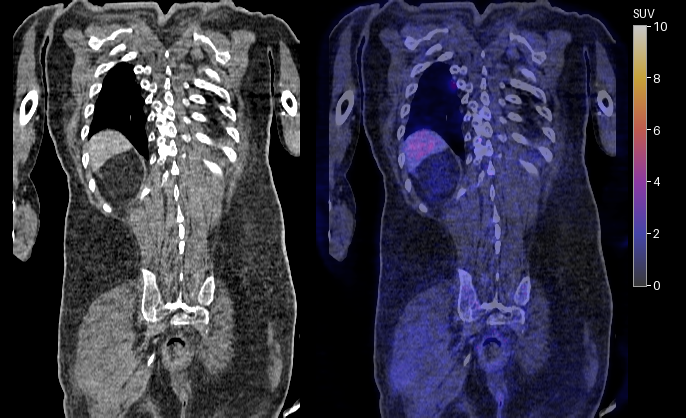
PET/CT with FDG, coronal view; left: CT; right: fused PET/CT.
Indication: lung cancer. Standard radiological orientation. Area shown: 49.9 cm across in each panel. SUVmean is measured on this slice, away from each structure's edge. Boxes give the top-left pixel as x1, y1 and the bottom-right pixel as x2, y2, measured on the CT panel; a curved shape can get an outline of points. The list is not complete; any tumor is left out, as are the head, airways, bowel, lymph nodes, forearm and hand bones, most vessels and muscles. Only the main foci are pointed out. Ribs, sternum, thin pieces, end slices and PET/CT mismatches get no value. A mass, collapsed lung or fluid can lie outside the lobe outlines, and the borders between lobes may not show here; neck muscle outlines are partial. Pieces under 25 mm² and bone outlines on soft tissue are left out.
The plane lies in the back part of the trunk.
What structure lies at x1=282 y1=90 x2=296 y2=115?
Left humerus, mean SUV 0.9.
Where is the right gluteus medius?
At x1=136 y1=277 x2=140 y2=288.
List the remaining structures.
Right iliac bone: x1=141 y1=270 x2=159 y2=320; mean SUV 1.9
Sacrum: outline 180,292 182,304 188,307 203,307 207,311 206,323 201,320 196,321 193,310 185,313 192,321 189,323 171,323 173,315 182,315 185,312 181,306 176,306 172,312 162,314 157,320 152,320 154,311 159,307 165,306 168,302 169,304 176,302; mean SUV 1.6
Liver: x1=88 y1=129 x2=131 y2=170; mean SUV 2.7
Right scapula: outline 119,28 129,28 129,31 121,31 117,33 114,38 104,40 96,50 91,48 89,44 91,37 104,39 105,37 111,36 113,32 117,32; mean SUV 1.4
Left ribs: x1=206 y1=69 x2=218 y2=81 and outline 195,81 208,82 216,88 221,88 226,92 229,102 215,91 199,87 196,85 and x1=190 y1=94 x2=203 y2=102 and x1=220 y1=107 x2=234 y2=121 and x1=193 y1=112 x2=203 y2=121 and x1=227 y1=129 x2=237 y2=141 and x1=197 y1=133 x2=209 y2=141 and x1=225 y1=146 x2=234 y2=160 and x1=205 y1=161 x2=219 y2=171
Right humerus: x1=19 y1=90 x2=36 y2=125; mean SUV 0.6
Right ribs: x1=110 y1=45 x2=125 y2=53 and x1=122 y1=52 x2=135 y2=61 and x1=94 y1=62 x2=112 y2=76 and x1=134 y1=66 x2=142 y2=72 and x1=141 y1=79 x2=148 y2=89 and x1=90 y1=84 x2=100 y2=96 and x1=146 y1=94 x2=151 y2=102 and x1=85 y1=105 x2=93 y2=117 and x1=148 y1=112 x2=154 y2=119 and x1=82 y1=126 x2=87 y2=138 and x1=149 y1=133 x2=153 y2=140 and x1=82 y1=154 x2=87 y2=166 and x1=151 y1=156 x2=154 y2=162 and x1=89 y1=178 x2=93 y2=190 and x1=103 y1=204 x2=109 y2=211
Right gluteus maximus: x1=75 y1=283 x2=146 y2=417; mean SUV 1.4
Right paraspinal muscles: x1=134 y1=169 x2=178 y2=301 and x1=143 y1=43 x2=164 y2=96; mean SUV 1.0
Left scapula: outline 194,34 207,37 216,51 228,52 228,59 224,63 219,63 211,45 204,42 201,38 194,38; mean SUV 0.9
Left iliac bone: x1=197 y1=276 x2=213 y2=305; mean SUV 1.8
Vertebrae (parts of 12 levels): x1=165 y1=52 x2=167 y2=57 and x1=166 y1=67 x2=170 y2=74 and x1=143 y1=67 x2=150 y2=74 and x1=165 y1=79 x2=168 y2=89 and x1=147 y1=82 x2=156 y2=91 and x1=183 y1=82 x2=187 y2=87 and x1=165 y1=92 x2=172 y2=104 and x1=183 y1=99 x2=189 y2=106 and x1=152 y1=101 x2=161 y2=111 and x1=157 y1=107 x2=173 y2=119 and x1=155 y1=118 x2=175 y2=136 and x1=183 y1=118 x2=189 y2=123 and x1=183 y1=135 x2=189 y2=141 and x1=157 y1=137 x2=176 y2=153 and x1=157 y1=156 x2=164 y2=164 and x1=171 y1=161 x2=177 y2=173 and x1=162 y1=174 x2=166 y2=181 and x1=174 y1=186 x2=178 y2=200 and x1=177 y1=206 x2=182 y2=220 and x1=179 y1=225 x2=182 y2=237 and x1=179 y1=242 x2=182 y2=252; mean SUV 1.5
Lower lobe of the right lung: x1=89 y1=62 x2=147 y2=156; mean SUV 0.8, well below the liver
Left gluteus maximus: x1=202 y1=289 x2=232 y2=374; mean SUV 1.0
Left paraspinal muscles: x1=178 y1=139 x2=219 y2=303 and x1=171 y1=51 x2=196 y2=134; mean SUV 0.9